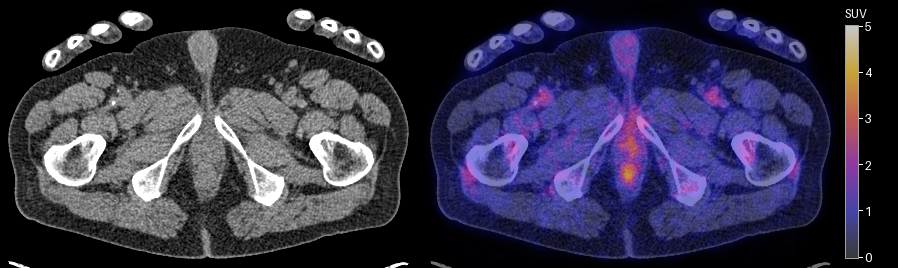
[18F]FDG PET/CT, axial slice; left: CT; right: fused PET/CT.
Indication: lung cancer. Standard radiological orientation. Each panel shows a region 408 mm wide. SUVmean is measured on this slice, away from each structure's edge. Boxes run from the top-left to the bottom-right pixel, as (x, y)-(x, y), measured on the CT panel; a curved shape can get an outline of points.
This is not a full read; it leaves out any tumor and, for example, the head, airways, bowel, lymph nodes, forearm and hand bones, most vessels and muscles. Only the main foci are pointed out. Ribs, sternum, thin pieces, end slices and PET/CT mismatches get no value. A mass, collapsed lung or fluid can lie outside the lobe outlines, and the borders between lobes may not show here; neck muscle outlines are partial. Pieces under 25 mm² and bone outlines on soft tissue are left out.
Pelvis.
On this slice:
- Left gluteus maximus: (230, 186)-(369, 236); mean SUV 0.6
- Right gluteus maximus: (48, 188)-(181, 236); mean SUV 0.7
- Left iliopsoas muscle: (305, 111)-(330, 130); mean SUV 0.9
- Right iliopsoas muscle: (84, 111)-(109, 130); mean SUV 1.2
- Left ischiopubic ramus and ischium: outline (214, 114) (232, 129) (248, 159) (283, 179) (280, 196) (272, 204) (265, 205) (254, 198) (250, 171) (241, 154) (217, 130); mean SUV 1.4
- Right ischium and pubis: outline (196, 114) (200, 114) (200, 124) (167, 159) (160, 195) (145, 201) (134, 190) (134, 174) (164, 159) (182, 129); mean SUV 1.2
- Left femur: (309, 131)-(372, 185); mean SUV 1.0
- Right femur: (45, 133)-(105, 186); mean SUV 1.0